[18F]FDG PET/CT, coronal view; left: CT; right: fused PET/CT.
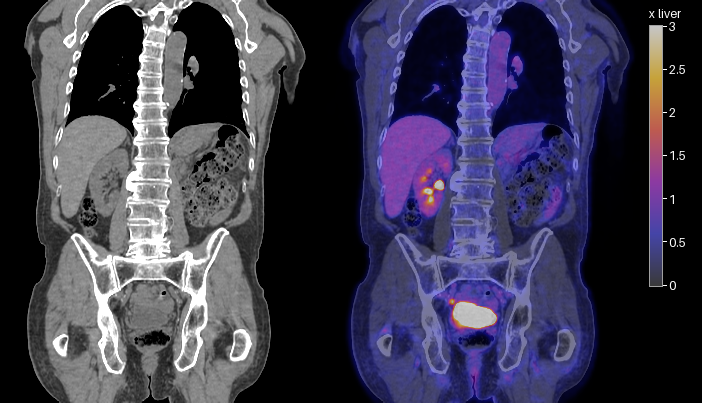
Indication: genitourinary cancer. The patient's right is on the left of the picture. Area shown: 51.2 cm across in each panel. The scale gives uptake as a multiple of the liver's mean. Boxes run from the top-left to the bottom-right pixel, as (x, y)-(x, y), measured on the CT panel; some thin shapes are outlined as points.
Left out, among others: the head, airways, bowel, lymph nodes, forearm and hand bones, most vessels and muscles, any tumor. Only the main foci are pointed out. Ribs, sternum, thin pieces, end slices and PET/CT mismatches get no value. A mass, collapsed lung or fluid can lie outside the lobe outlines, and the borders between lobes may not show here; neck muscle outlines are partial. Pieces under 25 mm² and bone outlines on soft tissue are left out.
The plane lies in the back part of the trunk.
| Structure | Location | Uptake |
|---|---|---|
| right adrenal gland | (124, 138)-(129, 144) | - |
| urinary bladder | (131, 306)-(141, 327) | peak above 3 times the liver's mean, the top of the scale |
| right kidney | (89, 149)-(127, 217) | mean uptake 1.2 times the liver's |
| liver | (58, 117)-(126, 217) | mean uptake on this slice 1.0 times the whole liver's mean |
| left lower lobe | (169, 72)-(247, 137) and (184, 50)-(197, 74) and (174, 26)-(178, 31) | mean uptake 0.2 times the liver's |
| right lower lobe | (68, 34)-(141, 134) | mean uptake 0.2 times the liver's |
| left upper lobe | (175, 4)-(241, 103) | mean uptake 0.2 times the liver's |
| right upper lobe | (82, 7)-(141, 55) | mean uptake 0.1 times the liver's |
| spleen | (194, 127)-(209, 147) | - |
| stomach | (171, 127)-(198, 154) | mean uptake 0.8 times the liver's |
| aorta | (164, 34)-(186, 109) | mean uptake 0.9 times the liver's |
| pulmonary artery | (190, 57)-(198, 68) | - |
| left deep back muscles | (165, 0)-(173, 5) | - |
| right deep back muscles | (140, 0)-(158, 8) | mean uptake 0.5 times the liver's |
| left gluteus maximus | (196, 365)-(237, 402) and (241, 302)-(251, 320) | mean uptake 0.3 times the liver's |
| right gluteus maximus | (58, 358)-(100, 402) and (47, 297)-(61, 327) | mean uptake 0.3 times the liver's |
| left gluteus medius | (212, 236)-(246, 324) | mean uptake 0.2 times the liver's |
| right gluteus medius | (50, 240)-(88, 323) | mean uptake 0.2 times the liver's |
| left gluteus minimus | (208, 289)-(216, 313) | - |
| left psoas | (169, 180)-(187, 248) | mean uptake 0.1 times the liver's |
| left iliacus | (192, 239)-(207, 257) | - |
| right psoas | (110, 183)-(126, 250) | mean uptake 0.2 times the liver's |
| right iliacus | (93, 245)-(106, 255) | - |
| left hip bone | outline (220, 227) (227, 230) (227, 233) (222, 240) (215, 260) (206, 274) (207, 323) (199, 334) (202, 343) (198, 349) (195, 364) (187, 370) (179, 371) (175, 367) (174, 361) (181, 354) (182, 325) (186, 320) (192, 299) (192, 296) (185, 291) (189, 254) (191, 254) (194, 261) (206, 258) (209, 254) (210, 237) | mean uptake 0.3 times the liver's |
| right ilium and ischium | outline (74, 233) (80, 234) (85, 242) (88, 243) (91, 250) (97, 255) (94, 256) (96, 261) (103, 261) (108, 256) (111, 256) (110, 263) (118, 291) (108, 297) (107, 304) (118, 334) (117, 352) (120, 361) (124, 362) (124, 367) (120, 374) (109, 371) (103, 361) (101, 349) (98, 345) (98, 341) (101, 338) (98, 327) (98, 300) (94, 294) (90, 271) (80, 257) (79, 251) (71, 238) | mean uptake 0.3 times the liver's |
| sacrum | (112, 254)-(188, 289) | mean uptake 0.4 times the liver's |
| left femur | (230, 328)-(251, 361) | mean uptake 0.2 times the liver's |
| right femur | (53, 334)-(67, 357) | mean uptake 0.2 times the liver's |
| left scapula | outline (232, 0) (240, 0) (238, 6) (239, 11) (242, 13) (247, 23) (247, 37) (256, 44) (255, 49) (251, 52) (247, 52) (245, 47) (246, 23) (237, 11) (237, 7) | mean uptake 0.3 times the liver's |
| right scapula | outline (85, 0) (89, 0) (80, 10) (76, 19) (75, 41) (73, 46) (68, 47) (64, 43) (64, 40) (67, 35) (74, 31) (75, 16) | mean uptake 0.3 times the liver's |
| vertebrae (parts of 15 levels) | (151, 0)-(181, 12) and (148, 12)-(156, 20) and (158, 12)-(170, 28) and (151, 25)-(156, 27) and (145, 26)-(166, 44) and (143, 42)-(162, 59) and (141, 60)-(159, 74) and (139, 75)-(162, 88) and (139, 91)-(162, 105) and (138, 107)-(162, 121) and (139, 123)-(166, 140) and (138, 142)-(168, 159) and (138, 163)-(168, 181) and (131, 183)-(166, 201) and (129, 202)-(167, 222) and (129, 221)-(164, 241) and (127, 242)-(169, 258) | mean uptake 0.5 times the liver's |
| right ribs | outline (116, 0) (131, 0) (129, 2) (122, 2) (111, 6) (106, 11) (102, 12) (92, 22) (92, 19) (96, 13) (107, 4) and (134, 9)-(144, 15) and (144, 25)-(147, 31) and (80, 32)-(87, 44) and (73, 51)-(79, 62) and (69, 67)-(75, 78) and (66, 82)-(72, 94) and (64, 104)-(69, 116) and (55, 129)-(61, 146) and (53, 157)-(57, 169) and (56, 186)-(60, 195) | - |
| left ribs | (181, 0)-(191, 6) and (223, 15)-(233, 27) and (170, 16)-(176, 21) and (235, 38)-(240, 49) and (239, 60)-(245, 71) and (240, 78)-(247, 87) and (243, 92)-(248, 103) and (244, 110)-(248, 125) and (250, 133)-(255, 148) and (249, 160)-(253, 169) and (243, 183)-(245, 191) | - |
Increased uptake in or close to the urinary bladder lies at (128, 302)-(172, 327); peak above 3 times the liver's mean, the top of the scale. On PET there is increased uptake at (98, 177)-(101, 179), (98, 188)-(109, 203) and (110, 180)-(120, 190), in or next to the right kidney (brightest of these: peak above 3 times the liver's mean, the top of the scale). The bladder's area of uptake on PET is larger than its outline on the CT.
There is increased uptake at (126, 299)-(129, 304) (peak above 3 times the liver's mean, the top of the scale).